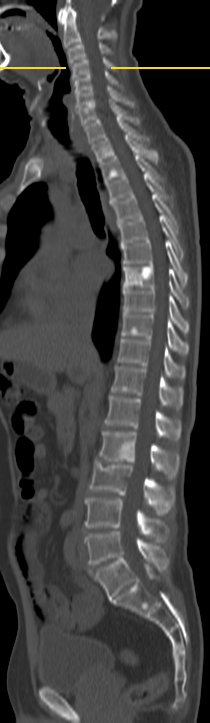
Sagittal CT along the spine; the yellow line, broken over the vertebra, marks the level of the next picture.
The slice is at C4.
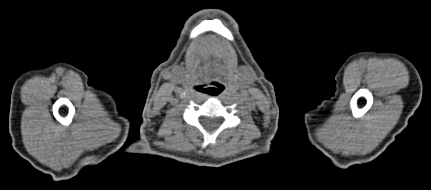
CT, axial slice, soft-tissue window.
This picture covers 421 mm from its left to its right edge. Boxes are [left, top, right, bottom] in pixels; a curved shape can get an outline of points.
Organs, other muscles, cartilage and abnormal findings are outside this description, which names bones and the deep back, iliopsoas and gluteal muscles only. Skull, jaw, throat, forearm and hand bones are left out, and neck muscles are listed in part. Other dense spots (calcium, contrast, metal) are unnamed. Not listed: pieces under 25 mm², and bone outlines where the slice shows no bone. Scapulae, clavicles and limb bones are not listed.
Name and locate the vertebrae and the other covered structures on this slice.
The C4 vertebra is at outline 210,99 216,99 224,106 235,105 233,116 239,121 233,127 222,128 216,134 215,142 204,147 201,129 185,121 184,114 190,102 201,105.